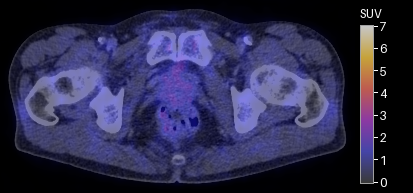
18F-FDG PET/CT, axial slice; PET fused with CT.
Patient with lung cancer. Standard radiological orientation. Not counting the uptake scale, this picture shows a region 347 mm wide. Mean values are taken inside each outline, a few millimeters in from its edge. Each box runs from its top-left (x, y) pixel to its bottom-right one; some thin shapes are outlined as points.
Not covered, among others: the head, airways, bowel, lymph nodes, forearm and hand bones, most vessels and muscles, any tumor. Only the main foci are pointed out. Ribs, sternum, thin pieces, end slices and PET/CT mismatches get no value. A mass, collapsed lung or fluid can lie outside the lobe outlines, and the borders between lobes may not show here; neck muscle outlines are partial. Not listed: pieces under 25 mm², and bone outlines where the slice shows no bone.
Pelvis.
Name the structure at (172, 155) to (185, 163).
Coccyx or lowest sacrum.
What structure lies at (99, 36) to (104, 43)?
Right femoral artery.
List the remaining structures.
Right pubic bone: (146, 31) to (174, 64); SUVmean 1.3
Left femoral artery: (245, 36) to (252, 45)
Right femoral vein: (106, 38) to (115, 46)
Left femur: (250, 64) to (328, 126); SUVmean 0.6
Left pubic bone: (178, 31) to (211, 65); SUVmean 1.4
Left acetabulum and ischium: (230, 86) to (265, 133); SUVmean 1.2
Right femur: (25, 66) to (102, 125); SUVmean 0.6
Right gluteus maximus: (28, 126) to (158, 172); SUVmean 0.7
Right iliopsoas: (63, 41) to (98, 62); SUVmean 0.8
Left femoral vein: (237, 38) to (242, 46)
Left gluteus maximus: (197, 127) to (330, 172); SUVmean 0.7
Left iliopsoas: (254, 38) to (296, 68); SUVmean 0.8
Right ischium: (92, 89) to (122, 133); SUVmean 1.1